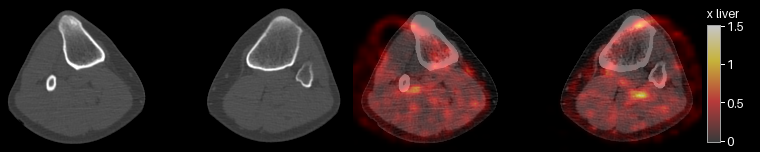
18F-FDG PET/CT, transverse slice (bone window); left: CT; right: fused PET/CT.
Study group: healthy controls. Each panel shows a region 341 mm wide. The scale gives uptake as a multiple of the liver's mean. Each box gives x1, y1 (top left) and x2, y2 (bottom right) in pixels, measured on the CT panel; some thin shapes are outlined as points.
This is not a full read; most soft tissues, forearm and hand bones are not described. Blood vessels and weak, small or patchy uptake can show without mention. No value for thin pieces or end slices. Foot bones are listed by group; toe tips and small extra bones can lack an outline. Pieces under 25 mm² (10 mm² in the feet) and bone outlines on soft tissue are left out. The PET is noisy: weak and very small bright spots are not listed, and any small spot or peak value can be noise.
Lower legs.
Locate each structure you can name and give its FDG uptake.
[{"structure": "left fibula", "location": "x1=296 y1=63 x2=314 y2=87", "uptake": "mean uptake 0.2 times the liver's"}, {"structure": "right fibula", "location": "x1=46 y1=74 x2=56 y2=91"}, {"structure": "left tibia", "location": "x1=246 y1=15 x2=302 y2=72", "uptake": "mean uptake 0.2 times the liver's"}, {"structure": "right tibia", "location": "x1=58 y1=14 x2=105 y2=70", "uptake": "mean uptake 0.3 times the liver's"}]